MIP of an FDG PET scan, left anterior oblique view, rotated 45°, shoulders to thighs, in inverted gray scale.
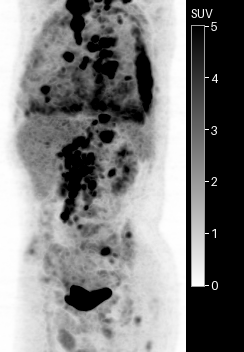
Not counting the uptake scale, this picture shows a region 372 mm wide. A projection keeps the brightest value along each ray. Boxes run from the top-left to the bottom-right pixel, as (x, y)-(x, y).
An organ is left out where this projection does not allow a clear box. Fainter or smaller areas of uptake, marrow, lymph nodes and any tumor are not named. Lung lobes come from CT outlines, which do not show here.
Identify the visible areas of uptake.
[{"structure": "liver", "location": "(15, 110)-(100, 204)", "uptake": "projected value about SUV 2.5"}, {"structure": "spleen", "location": "(110, 113)-(156, 162)", "uptake": "projected value about SUV 2.4"}, {"structure": "left kidney", "location": "(107, 133)-(144, 199)", "uptake": "peak above SUV 5, the top of the scale"}, {"structure": "right kidney", "location": "(54, 153)-(89, 202)", "uptake": "peak above SUV 5, the top of the scale"}, {"structure": "urinary bladder", "location": "(63, 282)-(114, 312)", "uptake": "peak above SUV 5, the top of the scale"}]
An area of increased uptake lies at the levels from the lower neck down to the chest, right of the midline, covering (48, 0)-(94, 46); peak above SUV 5, the top of the scale. An area of increased uptake lies in the chest, covering (78, 29)-(126, 79); peak above SUV 5, the top of the scale. A focus of increased uptake lies in the chest, right of the midline, at (60, 48)-(74, 63); peak above SUV 5, the top of the scale. Focal uptake over the spine, at (98, 113)-(111, 124): peak above SUV 5, the top of the scale. Increased uptake in the chest, left of the midline covers (130, 24)-(153, 114) (peak above SUV 5, the top of the scale). There is a focus of increased uptake over the spine (peak above SUV 5, the top of the scale), at (97, 128)-(116, 144).
There is also increased uptake at (61, 135)-(99, 207), (60, 202)-(75, 223), (90, 119)-(98, 126) and (57, 151)-(63, 157) on this projection (highest among them: peak above SUV 5, the top of the scale).